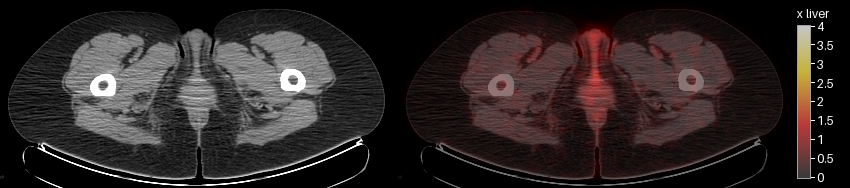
FDG PET/CT, axial slice; CT on the left, PET fused with CT on the right.
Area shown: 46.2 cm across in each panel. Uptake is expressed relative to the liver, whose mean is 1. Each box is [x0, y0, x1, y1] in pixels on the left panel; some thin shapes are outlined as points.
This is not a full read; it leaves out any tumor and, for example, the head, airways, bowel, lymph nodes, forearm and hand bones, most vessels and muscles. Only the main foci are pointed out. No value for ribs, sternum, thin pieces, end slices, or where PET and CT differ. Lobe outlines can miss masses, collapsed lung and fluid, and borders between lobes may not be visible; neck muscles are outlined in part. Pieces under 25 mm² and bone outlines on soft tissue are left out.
Level of the upper thighs, below the pelvic bones.
Left gluteus maximus, [241, 101, 314, 143], mean uptake 0.2 times the liver's. Right gluteus maximus [76, 105, 154, 143]: mean uptake 0.3 times the liver's. The left femur is at [280, 69, 305, 91], mean uptake 0.3 times the liver's. Right femur [90, 73, 115, 96]: mean uptake 0.4 times the liver's.